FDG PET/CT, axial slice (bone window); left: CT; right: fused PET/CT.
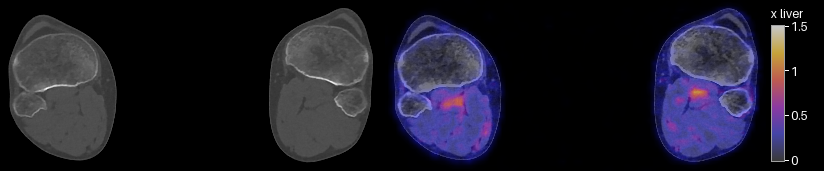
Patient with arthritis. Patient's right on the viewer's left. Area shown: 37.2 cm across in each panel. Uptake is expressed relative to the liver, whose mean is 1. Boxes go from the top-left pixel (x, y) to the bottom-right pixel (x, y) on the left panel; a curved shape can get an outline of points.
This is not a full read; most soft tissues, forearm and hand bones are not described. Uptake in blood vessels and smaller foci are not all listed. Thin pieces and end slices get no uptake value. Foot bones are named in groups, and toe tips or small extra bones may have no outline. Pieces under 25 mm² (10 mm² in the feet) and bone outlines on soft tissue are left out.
Knee region.
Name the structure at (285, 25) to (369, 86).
Left tibia, mean uptake 0.1 times the liver's.
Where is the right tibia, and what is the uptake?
At (12, 33) to (97, 92); mean uptake 0.1 times the liver's.
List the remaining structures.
Right fibula: (14, 91) to (45, 116); mean uptake 0.1 times the liver's
Left fibula: (335, 88) to (364, 115); mean uptake 0.1 times the liver's